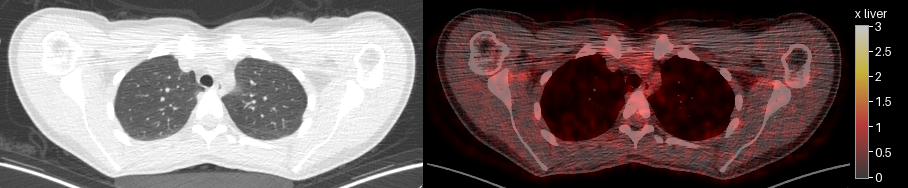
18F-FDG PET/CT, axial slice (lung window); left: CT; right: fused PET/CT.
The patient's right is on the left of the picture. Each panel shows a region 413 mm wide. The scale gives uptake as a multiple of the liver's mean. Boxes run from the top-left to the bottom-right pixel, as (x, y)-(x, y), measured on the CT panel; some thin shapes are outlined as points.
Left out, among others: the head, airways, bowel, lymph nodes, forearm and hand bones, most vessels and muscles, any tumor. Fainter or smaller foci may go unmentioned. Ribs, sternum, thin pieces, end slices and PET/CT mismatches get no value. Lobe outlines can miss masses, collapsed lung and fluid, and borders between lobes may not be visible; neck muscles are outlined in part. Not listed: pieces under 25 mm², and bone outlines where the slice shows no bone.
Thoracic level.
On this slice:
Lower lobe of the left lung: (245, 131)-(279, 140)
Upper lobe of the left lung: (223, 58)-(307, 136); about 0.2 x liver
Upper lobe of the right lung: (114, 55)-(204, 140); about 0.3 x liver
Left paraspinal muscles: (213, 136)-(240, 155); about 0.4 x liver
Right paraspinal muscles: (177, 136)-(204, 153); about 0.5 x liver
Left clavicle: (224, 34)-(247, 58); about 0.4 x liver
Right clavicle: (176, 35)-(197, 57); about 0.6 x liver
Left humerus: (354, 43)-(384, 88); about 0.3 x liver
Right humerus: (41, 31)-(82, 75); about 0.3 x liver
Left scapula: outline (349, 80) (363, 90) (362, 100) (340, 119) (330, 137) (315, 148) (295, 171) (299, 162) (331, 133); about 0.4 x liver
Right scapula: outline (75, 68) (81, 70) (80, 81) (88, 127) (119, 169) (114, 167) (94, 141) (85, 124) (81, 109) (61, 86) (61, 78); about 0.4 x liver
Sternum: (194, 36)-(205, 51)
Vertebrae (parts of two levels): (196, 92)-(223, 118) and (193, 126)-(226, 147) and (228, 136)-(235, 142); about 0.8 x liver
Right ribs: (150, 43)-(167, 56) and (114, 71)-(124, 84) and (107, 103)-(112, 118) and (114, 131)-(129, 144)
Left ribs: (251, 46)-(272, 59) and (293, 68)-(303, 79) and (308, 96)-(315, 108) and (299, 119)-(310, 136) and (239, 136)-(270, 147)